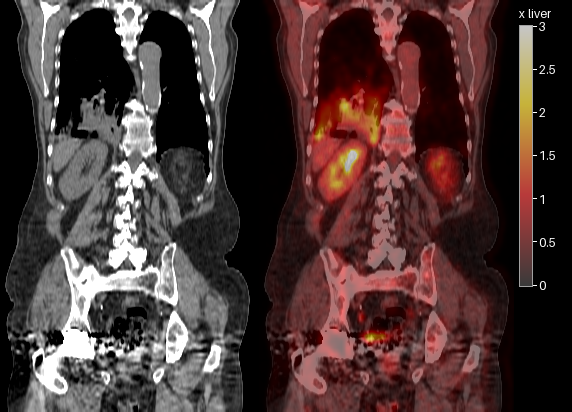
18F-FDG PET/CT, coronal slice; CT on the left, PET fused with CT on the right.
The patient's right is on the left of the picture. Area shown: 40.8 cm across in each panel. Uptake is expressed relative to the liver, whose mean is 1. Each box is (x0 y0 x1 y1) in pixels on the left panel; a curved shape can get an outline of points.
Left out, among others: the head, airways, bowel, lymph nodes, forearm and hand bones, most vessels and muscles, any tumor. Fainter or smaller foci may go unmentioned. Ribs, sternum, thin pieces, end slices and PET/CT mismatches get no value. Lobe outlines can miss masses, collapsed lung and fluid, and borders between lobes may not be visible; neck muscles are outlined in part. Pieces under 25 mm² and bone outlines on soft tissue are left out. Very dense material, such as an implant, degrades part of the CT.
The plane lies in the back part of the trunk.
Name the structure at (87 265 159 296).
Sacrum, mean uptake 0.7 times the liver's.
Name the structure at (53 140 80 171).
Liver, mean uptake on this slice 1.1 times the whole liver's mean.
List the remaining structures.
Right femur: (33 350 66 395) and (59 334 85 355); mean uptake 0.5 times the liver's
Right inferior pubic (ischiopubic) ramus and ischium: (101 371 109 383)
Left kidney: (180 187 184 193)
Left gluteus medius: (175 250 217 330); mean uptake 0.4 times the liver's
Left ribs: (171 9 181 18) and (140 12 148 21) and (188 25 193 33) and (193 41 196 49) and (196 56 199 65) and (197 72 201 83) and (200 94 203 105) and (206 115 209 124) and (208 140 211 152) and (153 147 155 152) and (207 172 211 183) and (198 197 202 199)
Right scapula: outline 41,3 59,6 58,11 53,11 50,18 47,19 44,28 42,65 44,16 and (42 69 47 96); mean uptake 0.6 times the liver's
Left upper lobe: (140 12 198 90); mean uptake 0.2 times the liver's
Right kidney: (59 144 107 202); mean uptake 1.7 times the liver's
Right hip bone: (61 247 95 358); mean uptake 0.6 times the liver's
Left lower lobe: (156 75 209 174); mean uptake 0.2 times the liver's
Left ilium: (158 243 177 305); mean uptake 0.7 times the liver's
Right upper lobe: (61 9 122 71); mean uptake 0.2 times the liver's
Aorta: (138 44 161 114); mean uptake 0.7 times the liver's
Left deep back muscles: (134 184 168 249) and (138 0 147 2); mean uptake 0.3 times the liver's
Vertebrae (parts of 14 levels): (124 0 134 5) and (106 0 125 11) and (131 6 140 11) and (119 12 139 30) and (122 31 136 43) and (126 44 135 52) and (127 106 148 121) and (125 122 151 139) and (123 140 151 158) and (111 162 156 186) and (115 175 121 186) and (140 178 144 186) and (121 187 133 202) and (116 197 120 205) and (136 200 140 205) and (118 206 129 227) and (114 215 118 227) and (130 222 133 227) and (116 225 129 242) and (132 237 135 239) and (113 237 115 246) and outline 124,240 126,240 126,242 129,243 129,246 133,247 134,250 142,250 140,255 132,255 129,249 124,249 121,255 116,258 114,250 118,250 119,247 122,246 and (97 253 125 264) and (130 256 143 264); mean uptake 0.9 times the liver's
Left gluteus maximus: (212 300 225 327)
Right gluteus minimus: (57 303 69 330)
Left ilium, acetabulum and ischium: (166 312 188 361); mean uptake 0.7 times the liver's
Right gluteus medius: (31 256 65 333); mean uptake 0.4 times the liver's
Left scapula: outline 212,0 214,0 214,2 210,12 208,24 210,31 210,46 214,62 214,99 210,99 210,91 214,77 212,56 210,55 209,49 210,34 207,30 207,25 204,24 204,22 201,18 199,18 198,15 195,15 194,11 191,11 191,9 203,9 204,6 206,6 207,3 211,3; mean uptake 0.5 times the liver's
Right ribs: (94 0 105 5) and (70 12 77 21) and (114 16 117 24) and (59 31 63 36) and (56 47 59 52) and (55 62 58 68) and (55 78 58 86) and (54 97 58 105) and (51 119 54 130) and (48 144 51 155) and (47 175 50 183) and (58 203 63 208)
Right deep back muscles: (101 200 116 217) and (100 225 113 236)
Left inferior pubic (ischiopubic) ramus and ischium: (152 368 163 383)
Right lower lobe: (59 59 132 99); mean uptake 0.3 times the liver's
Left femur: (203 343 220 370)
Increased uptake in or close to the right kidney lies at (81 150 99 174); peak above 3 times the liver's mean, the top of the scale.
Increased uptake in the chest, right of the midline covers (78 100 120 133) (peak uptake 2.3 times the liver's mean). A focus of increased uptake lies in the chest, right of the midline, at (56 122 72 136); peak uptake 2.1 times the liver's mean. There is a focus of increased uptake in the lower chest or upper abdomen, right of the midline (peak uptake 2.1 times the liver's mean), at (114 137 116 139).
Further areas of uptake in the abdomen or pelvis: (109 334 114 339); peak uptake 2.1 times the liver's mean.